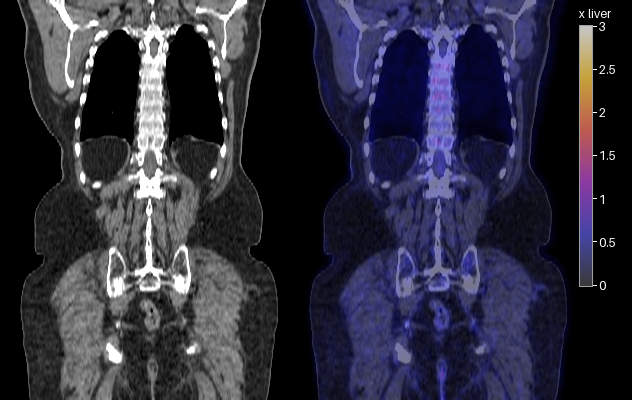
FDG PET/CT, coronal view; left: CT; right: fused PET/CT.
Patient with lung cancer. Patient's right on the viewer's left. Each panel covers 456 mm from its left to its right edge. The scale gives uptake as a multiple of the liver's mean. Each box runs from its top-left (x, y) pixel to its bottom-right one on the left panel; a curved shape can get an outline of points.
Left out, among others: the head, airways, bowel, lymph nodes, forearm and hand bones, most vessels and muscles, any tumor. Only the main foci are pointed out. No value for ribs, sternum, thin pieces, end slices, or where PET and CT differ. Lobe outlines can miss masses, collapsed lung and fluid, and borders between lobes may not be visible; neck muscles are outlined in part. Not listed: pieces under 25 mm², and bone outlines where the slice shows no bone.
The plane lies in the back part of the trunk.
| Structure | Location | Uptake |
|---|---|---|
| left lower lobe | (166, 41) to (221, 143) | mean uptake 0.2 times the liver's |
| right lower lobe | (81, 47) to (138, 143) | mean uptake 0.3 times the liver's |
| left upper lobe | (176, 28) to (206, 49) | - |
| right upper lobe | (103, 31) to (134, 52) | mean uptake 0.2 times the liver's |
| left deep back muscles | (153, 184) to (195, 268) and (157, 3) to (175, 27) | mean uptake 0.2 times the liver's |
| right deep back muscles | (106, 194) to (144, 268) and (127, 6) to (148, 30) | mean uptake 0.3 times the liver's |
| left gluteus maximus | (194, 250) to (242, 399) | mean uptake 0.3 times the liver's |
| right gluteus maximus | (53, 253) to (102, 399) | mean uptake 0.3 times the liver's |
| right gluteus medius | (97, 256) to (105, 271) | - |
| left ilium | (172, 244) to (190, 293) | mean uptake 0.4 times the liver's |
| left ischium | (188, 344) to (195, 352) | - |
| right ilium | (107, 247) to (124, 296) | mean uptake 0.4 times the liver's |
| right ischium | (107, 344) to (121, 365) | - |
| sacrum | (119, 262) to (179, 293) | mean uptake 0.3 times the liver's |
| left scapula | outline (236, 0) (246, 0) (246, 2) (241, 8) (237, 8) (226, 22) (225, 55) (223, 58) (221, 50) (224, 43) (224, 28) (222, 19) (219, 16) (228, 16) and (198, 9) to (217, 15) | - |
| right scapula | outline (48, 0) (63, 0) (63, 8) (73, 25) (80, 25) (81, 28) (82, 25) (88, 25) (89, 22) (96, 22) (93, 27) (85, 27) (84, 30) (79, 27) (72, 34) (66, 66) (72, 86) (67, 83) (65, 74) (70, 28) (62, 21) (58, 9) (54, 5) (50, 5) | mean uptake 0.3 times the liver's |
| vertebrae (parts of 17 levels) | (149, 0) to (153, 2) and (151, 12) to (154, 24) and (147, 25) to (159, 33) and (136, 28) to (153, 40) and (155, 28) to (169, 40) and (145, 41) to (151, 58) and (154, 41) to (162, 61) and (141, 59) to (162, 74) and (141, 75) to (161, 86) and (140, 87) to (162, 102) and (139, 103) to (162, 118) and (138, 119) to (163, 133) and (138, 134) to (164, 152) and (138, 153) to (143, 165) and (155, 153) to (161, 165) and (127, 169) to (175, 196) and (160, 187) to (165, 196) and (133, 191) to (138, 196) and (146, 200) to (151, 215) and (147, 219) to (150, 233) and (146, 234) to (151, 249) and (147, 250) to (151, 261) | mean uptake 0.7 times the liver's |
| right ribs | (125, 28) to (134, 33) and (95, 31) to (106, 40) and (139, 41) to (143, 49) and (90, 47) to (96, 55) and (141, 56) to (143, 61) and (86, 59) to (92, 68) and (84, 75) to (88, 83) and (81, 94) to (85, 105) and (75, 119) to (79, 127) and (75, 144) to (78, 155) and (131, 156) to (135, 161) and (80, 172) to (84, 183) and (93, 181) to (99, 186) | - |
| left ribs | (170, 25) to (176, 33) and (197, 25) to (206, 33) and (163, 41) to (168, 49) and (209, 41) to (214, 49) and (163, 56) to (165, 61) and (213, 56) to (218, 68) and (215, 72) to (220, 83) and (218, 91) to (222, 102) and (222, 119) to (226, 130) and (221, 144) to (225, 155) and (211, 169) to (216, 177) | - |